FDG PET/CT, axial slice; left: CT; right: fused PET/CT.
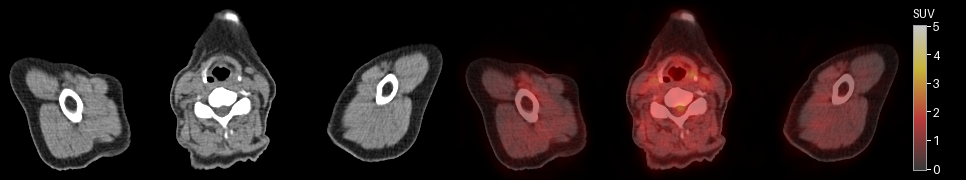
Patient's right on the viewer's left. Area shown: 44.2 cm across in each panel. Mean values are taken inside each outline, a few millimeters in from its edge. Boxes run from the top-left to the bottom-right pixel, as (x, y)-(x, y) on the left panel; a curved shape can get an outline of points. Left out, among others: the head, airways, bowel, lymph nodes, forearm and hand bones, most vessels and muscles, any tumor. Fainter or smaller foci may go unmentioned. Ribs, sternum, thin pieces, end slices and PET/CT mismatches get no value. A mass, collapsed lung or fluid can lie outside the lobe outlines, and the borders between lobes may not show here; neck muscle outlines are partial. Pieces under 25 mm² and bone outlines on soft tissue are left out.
The slice passes through the middle of the neck.
The left humerus is at (376, 74)-(397, 104), SUVmean 0.8. Right humerus (59, 88)-(83, 122): SUVmean 0.9. The cervical vertebrae (parts of two levels) are at (209, 87)-(236, 105) and outline (243, 98) (250, 101) (248, 110) (232, 114) (225, 125) (210, 114) (195, 113) (195, 103) (199, 101) (204, 106) (210, 107) (217, 117) (226, 117) (231, 113) (232, 107) and (197, 114)-(210, 117), SUVmean 1.5.